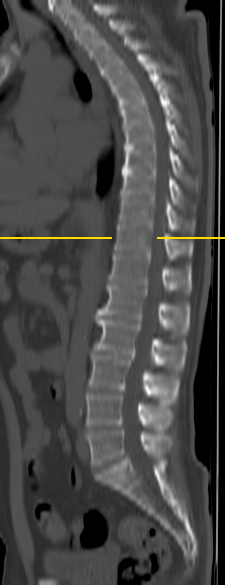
The yellow line on this side view shows where the following axial slice lies.
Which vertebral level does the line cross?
The slice is at T11.
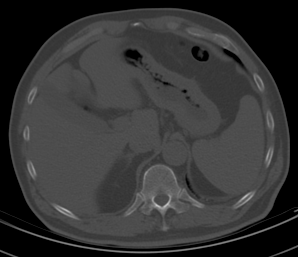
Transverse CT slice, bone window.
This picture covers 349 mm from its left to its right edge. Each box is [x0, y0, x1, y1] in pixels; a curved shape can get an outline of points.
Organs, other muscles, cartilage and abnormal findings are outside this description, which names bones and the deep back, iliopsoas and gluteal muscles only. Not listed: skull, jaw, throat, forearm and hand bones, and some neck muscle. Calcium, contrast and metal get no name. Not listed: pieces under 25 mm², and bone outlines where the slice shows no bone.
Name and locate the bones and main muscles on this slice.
| Structure | Location |
|---|---|
| T11 | [140, 165, 188, 214] |
| left rib 6 | [228, 44, 237, 53] |
| left rib 7 | [254, 74, 263, 91] |
| left rib 8 | [267, 112, 273, 130] |
| left rib 9 | [265, 148, 272, 167] |
| left rib 10 | [232, 192, 254, 208] |
| left rib 11 | [181, 190, 204, 207] |
| right rib 7 | [28, 88, 36, 104] |
| right rib 8 | [24, 127, 28, 141] |
| right rib 9 | [27, 161, 36, 179] |
| right rib 10 | [53, 204, 78, 219] |
| right rib 11 | [123, 194, 142, 215] |
| left paraspinal muscles | [169, 209, 224, 229] |
| right paraspinal muscles | [105, 213, 159, 232] |